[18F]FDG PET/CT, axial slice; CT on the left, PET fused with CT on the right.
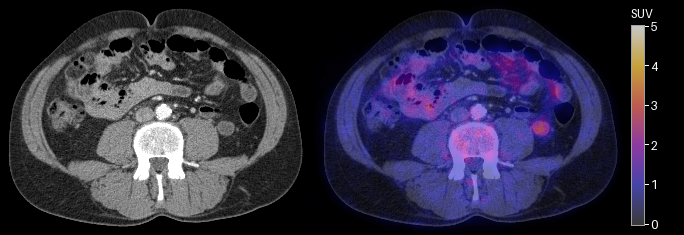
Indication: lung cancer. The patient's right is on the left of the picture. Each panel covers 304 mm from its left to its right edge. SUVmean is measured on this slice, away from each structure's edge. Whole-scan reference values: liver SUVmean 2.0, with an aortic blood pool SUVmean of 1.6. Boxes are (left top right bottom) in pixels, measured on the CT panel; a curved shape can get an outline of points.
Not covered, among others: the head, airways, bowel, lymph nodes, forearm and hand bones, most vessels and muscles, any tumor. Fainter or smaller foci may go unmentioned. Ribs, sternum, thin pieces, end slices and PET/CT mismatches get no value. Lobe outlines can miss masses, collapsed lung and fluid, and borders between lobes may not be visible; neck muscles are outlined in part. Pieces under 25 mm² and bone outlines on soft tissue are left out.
Abdominal level.
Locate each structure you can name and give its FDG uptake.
Anatomy and uptake:
Aorta: (156 103 171 118)
Inferior vena cava: (136 108 154 121)
Left deep back muscles: (167 169 223 213); SUVmean 0.8
Right deep back muscles: (93 174 155 216); SUVmean 0.7
Left psoas: (183 119 217 158); SUVmean 0.9
Right psoas: (98 120 134 161); SUVmean 1.0
Vertebrae (parts of two levels): (133 123 197 178) and (139 171 148 178) and (169 171 177 178) and (156 174 162 199); SUVmean 1.7